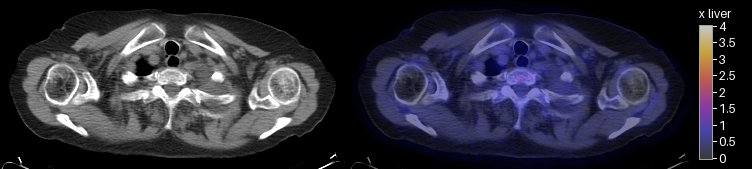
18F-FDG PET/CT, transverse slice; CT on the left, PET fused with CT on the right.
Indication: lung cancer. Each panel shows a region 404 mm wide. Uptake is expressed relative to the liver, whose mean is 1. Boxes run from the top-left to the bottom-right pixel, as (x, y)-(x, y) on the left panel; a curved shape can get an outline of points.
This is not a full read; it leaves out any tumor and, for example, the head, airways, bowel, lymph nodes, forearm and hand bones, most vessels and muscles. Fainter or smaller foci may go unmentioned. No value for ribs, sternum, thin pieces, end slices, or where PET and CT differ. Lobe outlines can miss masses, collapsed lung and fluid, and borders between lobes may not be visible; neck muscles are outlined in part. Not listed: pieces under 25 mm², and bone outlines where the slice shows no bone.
The slice passes through the thoracic inlet.
Right upper lobe: (138, 60)-(150, 75). Left thyroid lobe at (177, 39)-(185, 46). Right thyroid lobe at (160, 39)-(168, 45). Left deep back muscles, (175, 105)-(194, 129), mean uptake 0.4 times the liver's. Right deep back muscles (143, 101)-(165, 126): mean uptake 0.3 times the liver's. Left clavicle at outline (190, 30) (198, 35) (207, 35) (223, 50) (225, 57) (223, 58) (191, 40). The right clavicle is at (122, 26)-(162, 56), mean uptake 0.5 times the liver's. The left humerus is at (267, 67)-(300, 105), mean uptake 0.1 times the liver's. Right humerus, (44, 64)-(78, 104), mean uptake 0.2 times the liver's. Left scapula, (249, 87)-(278, 108) and (262, 117)-(291, 136), mean uptake 0.5 times the liver's. The right scapula is at (71, 74)-(99, 104) and (56, 113)-(85, 133). The vertebrae (parts of two levels) are at (157, 69)-(185, 84) and outline (154, 87) (159, 87) (170, 98) (174, 98) (179, 93) (183, 94) (183, 98) (174, 105) (170, 114) (165, 102) (154, 94) and (180, 88)-(199, 104) and (143, 91)-(156, 102) and (166, 120)-(170, 128), mean uptake 1.0 times the liver's. The right ribs are at (123, 72)-(138, 84) and (146, 72)-(157, 80) and (123, 86)-(151, 99). Left ribs: (211, 73)-(222, 82) and (193, 89)-(232, 103).